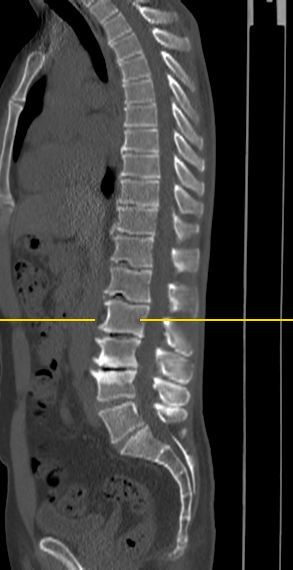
Sagittal CT along the spine; the yellow line, broken over the vertebra, marks the level of the next picture.
Level: L2.
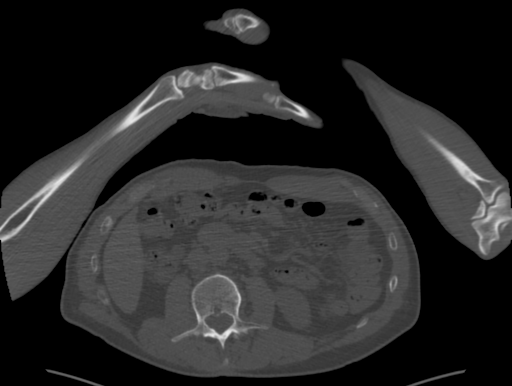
CT, axial slice, bone window.
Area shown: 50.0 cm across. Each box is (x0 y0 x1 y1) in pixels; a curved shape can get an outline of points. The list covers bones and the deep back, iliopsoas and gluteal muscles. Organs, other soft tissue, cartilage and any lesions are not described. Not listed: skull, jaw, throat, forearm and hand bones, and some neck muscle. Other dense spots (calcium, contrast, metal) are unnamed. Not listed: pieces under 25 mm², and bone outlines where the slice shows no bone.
Labeled structures:
- L2 vertebra: outline 215,274 228,277 236,285 240,296 237,316 243,322 257,323 265,328 232,332 223,340 223,345 214,336 186,335 177,341 172,340 198,324 192,291 201,280
- Left 9th rib: (389 234 396 248)
- Left 10th rib: (389 276 396 291)
- Left 11th rib: (357 319 367 327)
- Right 9th rib: (100 217 111 233)
- Right 10th rib: (91 256 96 271)
- Right 11th rib: (98 292 106 302)
- Left humerus: (472 191 511 254)
- Left deep back muscles: (232 331 305 367)
- Right deep back muscles: (143 334 220 368)
- Left psoas: (246 277 273 321)
- Right psoas: (166 277 190 327)